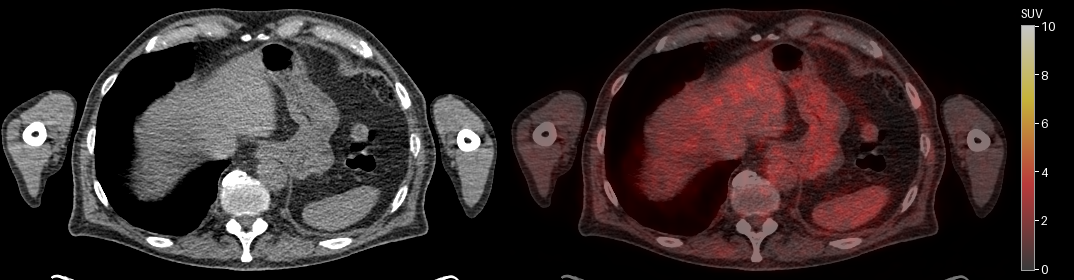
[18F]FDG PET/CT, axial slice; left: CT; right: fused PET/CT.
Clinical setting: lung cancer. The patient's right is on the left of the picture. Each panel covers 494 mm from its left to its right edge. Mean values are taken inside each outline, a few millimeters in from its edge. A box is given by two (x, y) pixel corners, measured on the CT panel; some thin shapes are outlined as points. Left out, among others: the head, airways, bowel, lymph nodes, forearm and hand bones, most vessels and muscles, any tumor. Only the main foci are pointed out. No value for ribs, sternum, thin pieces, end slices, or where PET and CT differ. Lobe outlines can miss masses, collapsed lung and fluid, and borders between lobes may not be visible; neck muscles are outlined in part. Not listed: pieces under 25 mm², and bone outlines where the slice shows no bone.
Level of the lung bases and upper abdomen.
Structures:
- Liver: (143, 49)-(274, 136); SUVmean 2.1
- Right lower lobe: outline (129, 67) (153, 70) (171, 78) (170, 86) (147, 100) (131, 117) (131, 122) (118, 125) (122, 131) (117, 133) (121, 139) (117, 146) (123, 148) (118, 148) (107, 163) (109, 169) (114, 169) (110, 169) (108, 175) (119, 188) (117, 196) (129, 203) (130, 210) (177, 210) (191, 196) (195, 187) (192, 181) (205, 175) (204, 169) (212, 169) (218, 161) (227, 163) (217, 177) (216, 194) (207, 213) (187, 233) (157, 233) (134, 225) (112, 206) (98, 180) (95, 166) (98, 113) (106, 93); SUVmean 0.3
- Right middle lobe: (126, 44)-(194, 77); SUVmean 0.2
- Spleen: (301, 186)-(379, 231); SUVmean 2.1
- Stomach: (260, 43)-(339, 179); SUVmean 1.9
- Aorta: (257, 160)-(287, 189); SUVmean 2.1
- Inferior vena cava: (203, 135)-(236, 157)
- Left deep back muscles: (252, 235)-(313, 259); SUVmean 0.8
- Right deep back muscles: (184, 235)-(240, 257); SUVmean 1.2
- Left humerus: (457, 129)-(479, 151); SUVmean 0.5
- Right humerus: (23, 121)-(46, 146); SUVmean 0.5
- Vertebrae (parts of two levels): (228, 218)-(240, 228) and (252, 218)-(267, 228) and outline (264, 226) (267, 226) (262, 233) (257, 234) (251, 240) (248, 246) (251, 259) (241, 260) (244, 251) (243, 243) (236, 234) (229, 231) (228, 227) (239, 230) (241, 234) (250, 234) (254, 229)
- Right ribs: (101, 73)-(117, 94) and (87, 127)-(94, 152) and (94, 181)-(106, 205) and (146, 237)-(171, 246)
- Left ribs: (354, 41)-(370, 56) and (395, 83)-(410, 106) and (411, 133)-(419, 154) and (392, 186)-(407, 209) and (320, 238)-(351, 248)